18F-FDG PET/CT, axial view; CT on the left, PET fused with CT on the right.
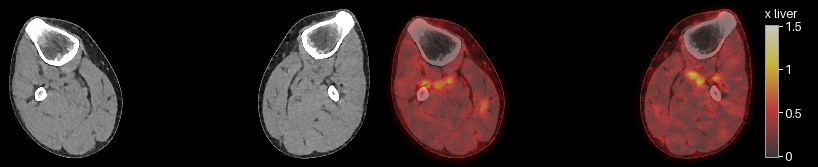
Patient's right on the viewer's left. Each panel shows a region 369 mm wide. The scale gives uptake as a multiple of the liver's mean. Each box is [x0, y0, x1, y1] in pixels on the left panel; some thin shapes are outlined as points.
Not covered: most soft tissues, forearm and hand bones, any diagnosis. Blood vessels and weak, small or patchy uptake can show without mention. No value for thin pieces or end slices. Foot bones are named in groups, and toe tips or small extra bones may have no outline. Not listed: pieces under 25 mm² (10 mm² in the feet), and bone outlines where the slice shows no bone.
Lower legs.
| Structure | Location | Uptake |
|---|---|---|
| left fibula | [329, 84, 339, 100] | - |
| right fibula | [34, 87, 45, 100] | - |
| left tibia | [301, 10, 353, 59] | about 0.1 x liver |
| right tibia | [26, 17, 79, 65] | about 0.1 x liver |